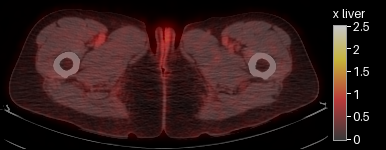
18F-FDG PET/CT, transverse slice; fused image.
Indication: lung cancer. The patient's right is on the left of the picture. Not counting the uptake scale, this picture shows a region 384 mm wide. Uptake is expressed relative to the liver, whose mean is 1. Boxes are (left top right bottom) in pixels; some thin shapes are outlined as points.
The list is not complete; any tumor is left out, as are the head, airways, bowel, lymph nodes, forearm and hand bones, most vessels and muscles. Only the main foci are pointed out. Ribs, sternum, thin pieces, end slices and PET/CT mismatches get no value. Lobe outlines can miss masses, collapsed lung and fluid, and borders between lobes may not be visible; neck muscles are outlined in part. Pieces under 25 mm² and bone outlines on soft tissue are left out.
Upper thighs.
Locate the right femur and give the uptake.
At (53 52 79 77); mean uptake 0.2 times the liver's.
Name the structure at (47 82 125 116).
Right gluteus maximus, mean uptake 0.3 times the liver's.
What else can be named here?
Left gluteus maximus: (202 83 277 119); mean uptake 0.3 times the liver's
Left femur: (249 52 275 78); mean uptake 0.2 times the liver's